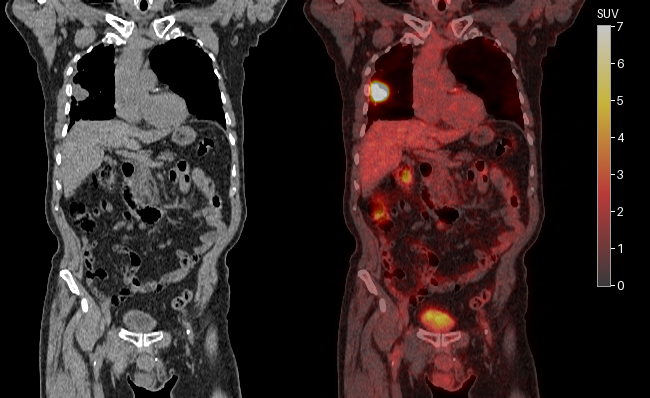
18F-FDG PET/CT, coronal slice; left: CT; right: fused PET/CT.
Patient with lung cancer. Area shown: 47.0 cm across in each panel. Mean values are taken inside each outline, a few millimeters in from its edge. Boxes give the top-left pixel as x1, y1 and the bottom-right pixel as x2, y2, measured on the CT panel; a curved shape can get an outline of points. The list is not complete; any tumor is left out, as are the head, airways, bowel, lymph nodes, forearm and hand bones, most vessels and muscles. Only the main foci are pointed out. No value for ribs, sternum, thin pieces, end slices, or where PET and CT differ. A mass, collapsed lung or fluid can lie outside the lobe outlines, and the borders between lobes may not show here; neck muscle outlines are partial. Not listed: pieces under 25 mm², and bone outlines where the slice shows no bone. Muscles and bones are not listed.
The plane lies in the middle of the trunk.
| Structure | Location | Uptake |
|---|---|---|
| urinary bladder | x1=123 y1=310 x2=154 y2=329 | peak SUV 5.5 in this picture |
| liver | x1=60 y1=120 x2=169 y2=196 | SUVmean about 2.2 |
| left lower lobe | x1=194 y1=107 x2=224 y2=127 | SUVmean about 0.5, well below the liver |
| right lower lobe | x1=82 y1=109 x2=114 y2=119 and x1=68 y1=120 x2=75 y2=129 | - |
| right middle lobe | x1=70 y1=75 x2=114 y2=121 | SUVmean about 0.6, well below the liver |
| left upper lobe | x1=150 y1=38 x2=221 y2=114 | SUVmean about 0.4, well below the liver |
| right upper lobe | x1=76 y1=45 x2=113 y2=78 | SUVmean about 0.7, well below the liver |
| pancreas | x1=129 y1=161 x2=156 y2=204 and x1=158 y1=150 x2=174 y2=162 | SUVmean about 1.4, below the liver |
| stomach | x1=171 y1=126 x2=195 y2=145 | SUVmean about 1.0, below the liver |
| left thyroid lobe | x1=144 y1=15 x2=146 y2=20 | - |
| myocardium | outline 156,92 176,92 184,98 187,105 187,115 184,121 176,127 166,127 165,129 163,127 154,127 145,121 142,109 154,122 159,122 160,124 174,122 182,114 182,107 176,98 153,98 152,94 | SUVmean about 1.6, below the liver |
| right atrium | x1=113 y1=90 x2=140 y2=123 | SUVmean about 1.7, below the liver |
| left ventricle | x1=141 y1=96 x2=181 y2=123 | SUVmean about 1.8, below the liver |
| aorta | x1=115 y1=41 x2=144 y2=102 | SUVmean about 1.8, below the liver |
| left external iliac or femoral artery | x1=185 y1=321 x2=192 y2=343 | - |
| right external iliac artery | x1=101 y1=300 x2=108 y2=311 | - |
| right external iliac or femoral vein | x1=105 y1=310 x2=110 y2=326 | - |
| portal and splenic vein | outline 119,148 124,148 129,152 137,152 152,161 162,161 162,164 160,166 150,166 142,160 125,157 117,153 116,150 | SUVmean about 1.5, below the liver |
| pulmonary artery | x1=139 y1=68 x2=155 y2=89 | SUVmean about 1.5, below the liver |
There is a focus of increased uptake in the right lung field, in or next to the right middle lobe (peak over SUV 7, where the scale ends), at x1=71 y1=81 x2=91 y2=102.
There is increased uptake outside the named organs at x1=79 y1=212 x2=82 y2=215 (peak SUV 4.2 in this picture). Uptake is also increased at x1=104 y1=171 x2=110 y2=181 (peak SUV 4.4 in this picture).